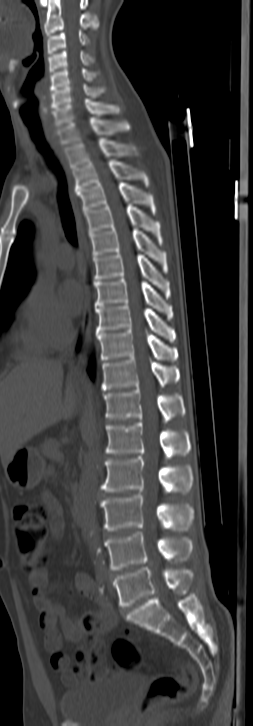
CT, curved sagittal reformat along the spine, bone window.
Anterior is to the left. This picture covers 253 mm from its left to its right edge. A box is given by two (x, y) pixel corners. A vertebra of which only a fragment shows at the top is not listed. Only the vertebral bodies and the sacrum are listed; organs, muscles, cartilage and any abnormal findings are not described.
The vertebral bodies shown are:
- C2: (44, 0)-(62, 35) (cut by the top edge)
- C3: (47, 36)-(65, 50)
- C4: (49, 54)-(65, 68)
- C5: (52, 72)-(67, 86)
- C6: (52, 90)-(70, 104)
- C7: (54, 107)-(72, 122)
- T1: (59, 126)-(77, 143)
- T2: (65, 145)-(87, 164)
- T3: (73, 166)-(97, 187)
- T4: (78, 186)-(104, 206)
- T5: (86, 209)-(112, 230)
- T6: (91, 231)-(118, 254)
- T7: (95, 255)-(122, 278)
- T8: (97, 282)-(127, 302)
- T9: (100, 306)-(130, 329)
- T10: (101, 333)-(133, 357)
- T11: (103, 360)-(138, 386)
- T12: (106, 391)-(141, 416)
- L1: (107, 423)-(144, 452)
- L2: (105, 459)-(144, 491)
- L3: (103, 495)-(142, 530)
- L4: (107, 534)-(146, 569)
- L5: (114, 568)-(152, 605)
- Sacrum and coccyx: (126, 594)-(217, 707)